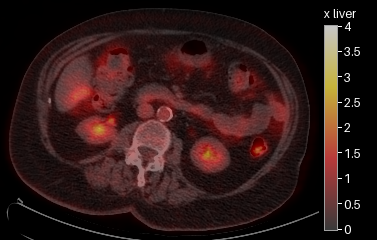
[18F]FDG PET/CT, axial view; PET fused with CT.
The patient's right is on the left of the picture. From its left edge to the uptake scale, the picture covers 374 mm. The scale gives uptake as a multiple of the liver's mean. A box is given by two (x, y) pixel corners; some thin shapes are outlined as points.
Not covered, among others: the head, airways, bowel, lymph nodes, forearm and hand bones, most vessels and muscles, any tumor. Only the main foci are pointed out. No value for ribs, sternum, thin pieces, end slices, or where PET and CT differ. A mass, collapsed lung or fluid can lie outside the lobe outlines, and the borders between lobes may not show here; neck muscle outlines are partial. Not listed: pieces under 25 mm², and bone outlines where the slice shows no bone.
The slice passes through the abdomen.
| Structure | Location | Uptake |
|---|---|---|
| left kidney | (191, 137)-(229, 172) | mean uptake 1.1 times the liver's |
| right kidney | (75, 116)-(114, 143) | mean uptake 1.4 times the liver's |
| liver | (55, 56)-(91, 111) | here 0.8 times the whole liver's mean |
| pancreas | (143, 84)-(167, 97) | - |
| stomach | (178, 39)-(210, 65) | mean uptake 0.2 times the liver's |
| aorta | (156, 106)-(172, 120) | - |
| inferior vena cava | (137, 103)-(153, 116) | - |
| left deep back muscles | (147, 172)-(192, 204) | mean uptake 0.3 times the liver's |
| right deep back muscles | (87, 159)-(134, 192) | mean uptake 0.4 times the liver's |
| left psoas | (171, 138)-(180, 163) | - |
| right psoas | (112, 125)-(133, 147) | mean uptake 0.5 times the liver's |
| vertebrae (parts of two levels) | (125, 120)-(169, 170) and (130, 157)-(144, 186) and (147, 162)-(157, 170) | - |
On PET there is increased uptake at (204, 150)-(210, 157), in or next to the left kidney (peak uptake 2.6 times the liver's mean). Increased uptake in or close to the right kidney lies at (95, 125)-(103, 133); peak uptake 2.6 times the liver's mean.